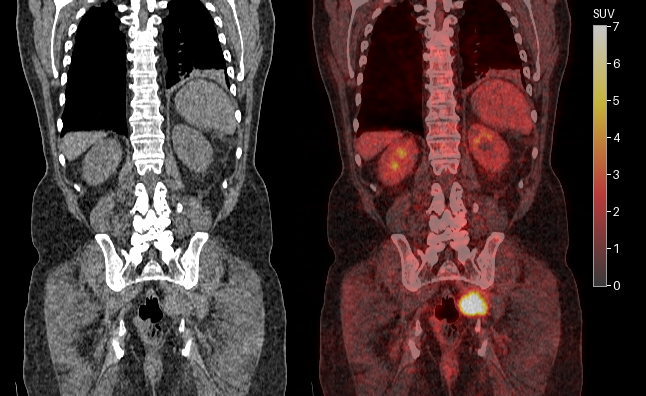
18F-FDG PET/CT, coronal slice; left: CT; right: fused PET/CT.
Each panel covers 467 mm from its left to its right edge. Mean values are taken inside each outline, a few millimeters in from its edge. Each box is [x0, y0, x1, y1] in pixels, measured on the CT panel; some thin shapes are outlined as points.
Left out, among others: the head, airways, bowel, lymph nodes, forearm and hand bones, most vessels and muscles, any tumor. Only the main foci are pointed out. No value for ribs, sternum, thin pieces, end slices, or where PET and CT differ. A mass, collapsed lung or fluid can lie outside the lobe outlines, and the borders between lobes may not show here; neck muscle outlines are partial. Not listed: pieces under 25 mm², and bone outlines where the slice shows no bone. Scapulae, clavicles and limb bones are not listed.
The plane lies in the back part of the trunk.
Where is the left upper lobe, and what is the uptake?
At [167, 0, 212, 23]; SUVmean 0.4.
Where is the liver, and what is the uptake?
At [63, 131, 105, 159]; SUVmean 2.0.
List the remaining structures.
Left gluteus maximus: [210, 255, 261, 395]; SUVmean 0.8
Right gluteus maximus: [46, 259, 95, 395]; SUVmean 0.9
Right upper lobe: [75, 2, 123, 42]; SUVmean 0.5
Spleen: [175, 79, 235, 134]; SUVmean 1.9
Left lower lobe: [162, 19, 229, 89]; SUVmean 0.6
Left ribs: [157, 0, 166, 7] and [206, 4, 213, 10] and [154, 15, 160, 23] and [214, 17, 221, 27] and [154, 28, 156, 35] and [218, 34, 224, 44] and [224, 51, 229, 61] and [227, 68, 232, 78] and [230, 84, 234, 95] and [235, 111, 240, 121] and [236, 146, 240, 157] and [223, 180, 226, 187]
Right lower lobe: [61, 39, 126, 134]; SUVmean 0.5
Left gluteus medius: [199, 238, 226, 282]; SUVmean 1.0
Sacrum: [119, 248, 183, 286]; SUVmean 1.1
Left kidney: [172, 124, 212, 170]; SUVmean 2.2
Right ribs: [89, 0, 93, 1] and [117, 4, 126, 12] and [76, 9, 83, 18] and [121, 15, 131, 23] and [68, 24, 75, 35] and [128, 26, 132, 37] and [65, 41, 71, 52] and [127, 53, 130, 57] and [64, 56, 69, 67] and [61, 73, 66, 85] and [60, 94, 64, 106] and [57, 118, 62, 130] and [59, 154, 64, 164] and [74, 184, 79, 189]
Left psoas: [166, 150, 180, 187]; SUVmean 1.0
Right kidney: [82, 139, 120, 183]; SUVmean 2.6
Left deep back muscles: [171, 212, 190, 234]; SUVmean 1.0
Right psoas: [121, 158, 130, 187]; SUVmean 0.9
Right deep back muscles: [114, 216, 132, 239]; SUVmean 0.8
Right gluteus medius: [79, 240, 104, 286]; SUVmean 1.0
Left hip bone: [182, 233, 208, 288] and [182, 340, 191, 357] and [179, 319, 183, 331]; SUVmean 1.3
Right hip bone: [95, 233, 121, 290] and [112, 321, 124, 359]; SUVmean 1.2
Vertebrae (parts of 16 levels): [130, 0, 138, 3] and [147, 0, 154, 1] and [130, 2, 138, 12] and [148, 2, 154, 10] and [134, 15, 139, 31] and [144, 19, 153, 31] and [132, 32, 154, 44] and [130, 47, 155, 59] and [130, 60, 155, 72] and [132, 73, 157, 87] and [131, 88, 158, 102] and [130, 105, 161, 119] and [130, 122, 163, 138] and [131, 139, 163, 159] and [135, 160, 162, 175] and [154, 182, 165, 213] and [136, 184, 145, 204] and outline 161,195 164,195 163,198 171,210 167,215 164,214 163,228 158,230 155,228 154,222 150,222 148,228 140,228 138,216 143,218 148,210 153,210 156,218 165,213 166,208 161,209 and [142, 201, 146, 211] and [130, 201, 141, 213] and [175, 203, 181, 211] and [164, 214, 169, 226] and [132, 216, 141, 232] and [135, 227, 168, 243] and outline 169,231 171,233 172,239 168,249 162,250 156,247 155,242 160,242 161,244 168,243 170,235 and [130, 233, 146, 252]; SUVmean 1.7
On PET there is increased uptake at [96, 163, 100, 166] and [104, 150, 108, 155], in or next to the right kidney (brightest of these: peak SUV 4.3 in this picture).
There is also increased uptake at [162, 293, 190, 314] (peak above SUV 7, the top of the scale).